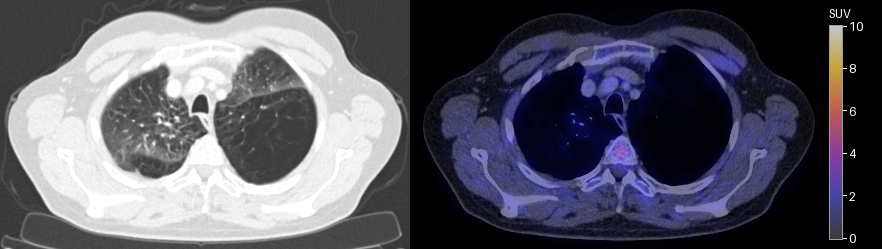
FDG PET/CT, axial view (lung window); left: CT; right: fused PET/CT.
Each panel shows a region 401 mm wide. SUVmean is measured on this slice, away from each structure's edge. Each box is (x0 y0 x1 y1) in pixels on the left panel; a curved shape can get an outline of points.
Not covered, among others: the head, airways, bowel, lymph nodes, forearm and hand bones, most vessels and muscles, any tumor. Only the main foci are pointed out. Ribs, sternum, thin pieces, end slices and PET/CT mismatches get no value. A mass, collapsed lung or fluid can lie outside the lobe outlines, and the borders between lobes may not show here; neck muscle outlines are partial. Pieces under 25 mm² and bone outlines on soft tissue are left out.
Chest.
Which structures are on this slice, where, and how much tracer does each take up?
[{"structure": "right lower lobe", "location": "(137 162 165 176)"}, {"structure": "left upper lobe", "location": "(213 48 316 184)", "uptake": "SUVmean 0.3"}, {"structure": "right upper lobe", "location": "(101 65 204 173) and (150 172 164 178)", "uptake": "SUVmean 0.5"}, {"structure": "left deep back muscles", "location": "(210 188 239 211)", "uptake": "SUVmean 1.2"}, {"structure": "right deep back muscles", "location": "(167 186 199 211)", "uptake": "SUVmean 0.9"}, {"structure": "left scapula", "location": "outline 340,149 352,152 339,162 335,177 314,198 311,214 263,209 263,206 298,202 315,193 332,176", "uptake": "SUVmean 1.3"}, {"structure": "right scapula", "location": "outline 59,148 72,152 74,173 91,192 138,198 108,205 99,216 91,215 88,196 72,177 67,162 58,155", "uptake": "SUVmean 1.4"}, {"structure": "sternum", "location": "(178 40 239 63)"}, {"structure": "vertebrae (parts of two levels)", "location": "(190 135 222 164) and (169 169 200 190) and (209 171 239 196) and (203 186 209 198) and (203 205 206 211)", "uptake": "SUVmean 2.5"}, {"structure": "right ribs", "location": "(141 48 177 68) and (107 72 126 94) and (92 122 99 142) and (160 162 189 185) and (104 163 145 187)"}, {"structure": "left ribs", "location": "(284 55 309 87) and (315 122 323 150) and outline 225,169 248,186 276,185 295,177 297,181 276,193 241,191 224,173"}]